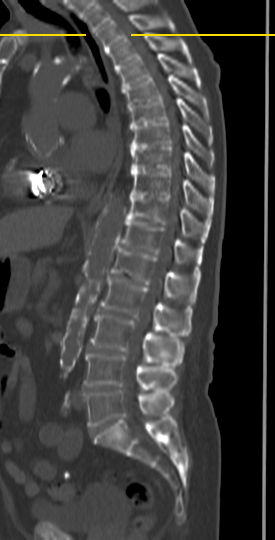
Sagittal CT along the spine; the yellow line, broken over the vertebra, marks the level of the next picture.
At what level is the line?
The line runs through the body of T3.
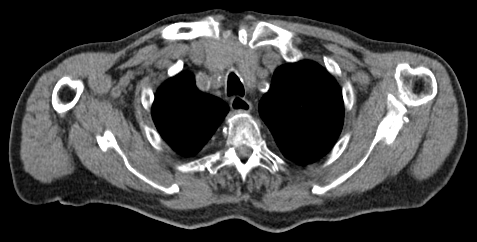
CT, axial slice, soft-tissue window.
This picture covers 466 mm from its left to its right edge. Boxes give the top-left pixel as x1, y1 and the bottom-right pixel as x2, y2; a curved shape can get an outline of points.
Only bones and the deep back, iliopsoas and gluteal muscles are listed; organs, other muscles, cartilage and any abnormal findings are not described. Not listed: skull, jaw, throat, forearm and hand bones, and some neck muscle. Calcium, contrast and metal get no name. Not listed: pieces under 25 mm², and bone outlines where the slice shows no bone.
| Structure | Location |
|---|---|
| T3 vertebra | x1=227 y1=115 x2=261 y2=145 |
| part of T4 | outline 254,147 275,171 256,165 251,166 244,177 233,163 222,165 215,172 208,169 211,162 223,158 228,149 233,149 238,160 246,164 |
| left 1st rib | x1=283 y1=44 x2=300 y2=61 |
| left 2nd rib | x1=324 y1=58 x2=340 y2=74 |
| left 3rd rib | x1=342 y1=84 x2=352 y2=109 |
| left 4th rib | x1=324 y1=135 x2=349 y2=166 and x1=261 y1=142 x2=281 y2=163 |
| right 1st rib | x1=168 y1=61 x2=183 y2=75 |
| right 2nd rib | x1=142 y1=90 x2=153 y2=108 |
| right 3rd rib | x1=147 y1=127 x2=159 y2=149 |
| right 4th rib | x1=179 y1=154 x2=218 y2=169 |
| sternum | x1=239 y1=28 x2=246 y2=42 |
| left clavicle | x1=249 y1=22 x2=295 y2=46 |
| right clavicle | x1=161 y1=19 x2=217 y2=38 |
| left humerus | x1=393 y1=63 x2=436 y2=106 |
| right humerus | x1=52 y1=76 x2=82 y2=112 |
| left scapula | outline 389,94 406,109 406,120 392,141 389,144 378,141 363,163 348,177 329,190 315,192 314,183 322,187 329,185 365,156 380,120 388,111 |
| right scapula | outline 107,129 137,172 163,187 176,184 177,190 169,193 153,186 132,172 115,149 103,150 97,136 |
| left deep back muscles | x1=248 y1=169 x2=278 y2=195 |
| right deep back muscles | x1=207 y1=167 x2=238 y2=195 |